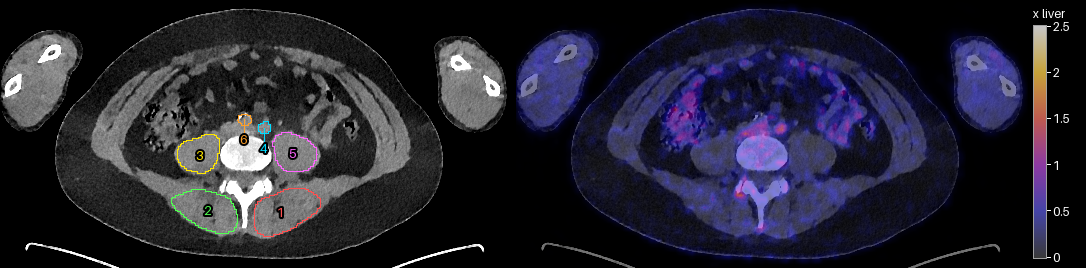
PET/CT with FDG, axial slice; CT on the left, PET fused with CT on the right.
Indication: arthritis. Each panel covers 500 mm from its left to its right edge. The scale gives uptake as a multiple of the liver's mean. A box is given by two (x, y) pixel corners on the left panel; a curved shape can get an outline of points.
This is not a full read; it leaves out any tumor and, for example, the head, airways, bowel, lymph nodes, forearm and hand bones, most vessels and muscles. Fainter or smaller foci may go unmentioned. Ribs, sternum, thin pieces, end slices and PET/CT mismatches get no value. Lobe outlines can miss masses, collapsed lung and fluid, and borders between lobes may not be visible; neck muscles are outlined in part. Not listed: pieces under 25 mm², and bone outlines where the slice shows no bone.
The slice passes through the abdomen.
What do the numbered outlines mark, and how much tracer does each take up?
1: left deep back muscles, mean uptake 0.2 times the liver's
2: right deep back muscles, mean uptake 0.3 times the liver's
3: right psoas, mean uptake 0.2 times the liver's
4: left common iliac artery
5: left psoas, mean uptake 0.2 times the liver's
6: right common iliac artery
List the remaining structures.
Left common iliac vein: (241, 126)-(254, 131)
Right common iliac vein: (226, 123)-(237, 131)
Vertebrae (parts of two levels): (219, 134)-(271, 170) and (218, 179)-(226, 191) and (264, 179)-(274, 191) and outline (229, 182) (234, 182) (245, 196) (249, 195) (258, 182) (268, 191) (246, 203) (244, 227) (241, 205) (234, 195) (226, 191); mean uptake 0.6 times the liver's